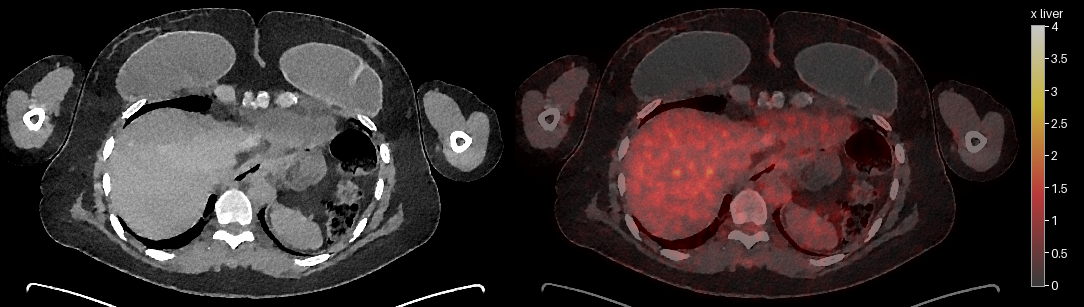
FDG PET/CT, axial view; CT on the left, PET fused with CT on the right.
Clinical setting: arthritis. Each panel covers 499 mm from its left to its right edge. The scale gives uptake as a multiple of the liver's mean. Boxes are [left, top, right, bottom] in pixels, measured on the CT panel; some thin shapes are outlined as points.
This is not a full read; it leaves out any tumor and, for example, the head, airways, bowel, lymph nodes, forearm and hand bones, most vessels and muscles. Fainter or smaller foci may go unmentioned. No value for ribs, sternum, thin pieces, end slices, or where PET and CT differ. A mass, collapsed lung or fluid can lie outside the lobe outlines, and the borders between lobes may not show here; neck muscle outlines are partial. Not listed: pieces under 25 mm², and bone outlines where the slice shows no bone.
Level of the lung bases and upper abdomen.
Liver [110, 107, 264, 240]: here 1.0 times the whole liver's mean. Left lower lobe at [259, 210, 280, 246]. Right lower lobe at outline 210,196 215,198 208,221 194,238 182,246 149,248 140,240 169,241 194,229 204,218. Right middle lobe at outline 190,95 208,98 208,105 200,109 159,105 146,109 129,120 136,110 146,104. The spleen is at [270, 204, 323, 249], mean uptake 0.7 times the liver's. The stomach is at [278, 144, 327, 191], mean uptake 0.3 times the liver's. Right ventricle, [261, 113, 303, 140], mean uptake 0.8 times the liver's. Aorta [247, 178, 274, 203]: mean uptake 0.8 times the liver's. Inferior vena cava at [218, 161, 231, 178]. Left deep back muscles, [237, 244, 288, 273], mean uptake 0.3 times the liver's. Right deep back muscles, [180, 242, 228, 269], mean uptake 0.3 times the liver's. Left humerus [450, 130, 472, 152]: mean uptake 0.1 times the liver's. Right humerus [23, 107, 45, 129]: mean uptake 0.1 times the liver's. The sternum is at [244, 95, 264, 106]. Vertebra at [215, 190, 251, 223] and [213, 232, 252, 249]. Right ribs at [121, 101, 142, 118] and [104, 137, 113, 160] and [103, 174, 110, 195] and [111, 216, 125, 240] and [144, 249, 174, 260]. Left ribs: [358, 116, 376, 130] and [380, 145, 388, 163] and [375, 179, 382, 200] and [349, 219, 365, 241] and [295, 254, 330, 265].